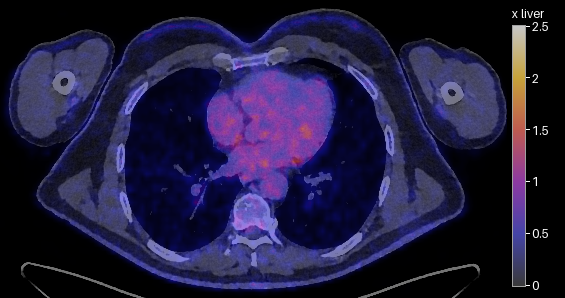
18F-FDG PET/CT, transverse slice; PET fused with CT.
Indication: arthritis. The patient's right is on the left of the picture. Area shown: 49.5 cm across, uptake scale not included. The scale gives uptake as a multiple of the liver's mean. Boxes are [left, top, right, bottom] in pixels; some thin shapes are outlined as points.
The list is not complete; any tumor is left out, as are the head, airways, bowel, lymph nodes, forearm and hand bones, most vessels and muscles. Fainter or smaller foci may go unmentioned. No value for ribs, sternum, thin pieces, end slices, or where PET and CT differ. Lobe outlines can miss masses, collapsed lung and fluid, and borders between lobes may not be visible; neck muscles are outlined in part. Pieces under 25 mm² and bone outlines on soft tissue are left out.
The slice passes through the chest.
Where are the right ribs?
At [126, 83, 146, 113] and [116, 143, 123, 172] and [119, 193, 131, 221] and [149, 240, 186, 261].
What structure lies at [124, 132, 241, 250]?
Right lower lobe, mean uptake 0.2 times the liver's.
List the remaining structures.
Aorta: [259, 173, 287, 198] and [247, 126, 256, 140]; mean uptake 0.8 times the liver's
Myocardium: outline 310,79 323,80 334,91 334,126 322,149 311,156 296,156 293,151 308,147 323,129 326,102 321,91 307,90 291,112 282,118 266,114 299,83; mean uptake 0.7 times the liver's
Right humerus: [52, 70, 75, 92]; mean uptake 0.1 times the liver's
Left ribs: [349, 67, 377, 98] and [384, 127, 392, 155] and [380, 177, 388, 206] and [269, 221, 282, 244] and [323, 234, 360, 256]
Left lower lobe: [276, 138, 385, 247]; mean uptake 0.2 times the liver's
Right deep back muscles: [203, 245, 248, 267]; mean uptake 0.3 times the liver's
Left ventricle: [263, 90, 325, 150]; mean uptake 0.9 times the liver's
Right middle lobe: [128, 67, 220, 145]; mean uptake 0.2 times the liver's
Left humerus: [442, 81, 464, 103]; mean uptake 0.2 times the liver's
Sternum: [234, 54, 265, 67]
Right ventricle: [235, 70, 303, 116]; mean uptake 0.8 times the liver's
Right atrium: [204, 93, 245, 146]; mean uptake 0.9 times the liver's
Left upper lobe: [314, 75, 384, 158] and [307, 58, 338, 68]; mean uptake 0.2 times the liver's
Left atrium: [230, 137, 292, 173]; mean uptake 0.9 times the liver's
Vertebrae (parts of two levels): [233, 195, 272, 229] and [233, 238, 270, 249] and [251, 255, 256, 264]; mean uptake 0.6 times the liver's
Left deep back muscles: [258, 247, 305, 269]; mean uptake 0.3 times the liver's